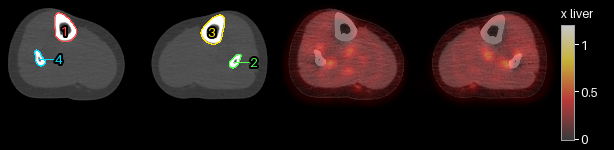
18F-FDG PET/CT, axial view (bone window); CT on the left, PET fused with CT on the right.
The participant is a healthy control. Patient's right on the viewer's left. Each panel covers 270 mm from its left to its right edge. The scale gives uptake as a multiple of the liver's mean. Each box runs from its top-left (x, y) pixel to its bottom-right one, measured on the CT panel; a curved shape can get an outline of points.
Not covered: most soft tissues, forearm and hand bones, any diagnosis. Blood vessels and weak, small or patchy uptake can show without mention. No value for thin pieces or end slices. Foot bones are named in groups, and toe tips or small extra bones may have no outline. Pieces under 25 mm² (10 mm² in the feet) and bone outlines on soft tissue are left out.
The slice passes through the lower legs.
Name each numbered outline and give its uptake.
1: right tibia, about 0.1 x liver
2: left fibula
3: left tibia, about 0.1 x liver
4: right fibula